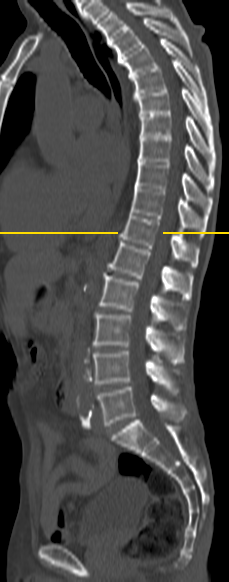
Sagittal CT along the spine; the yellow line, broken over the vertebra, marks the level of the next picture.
The line crosses the T12 vertebral body.
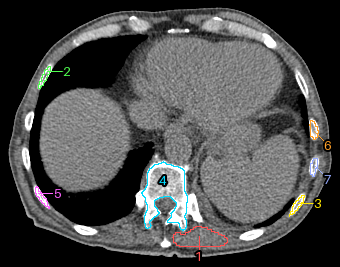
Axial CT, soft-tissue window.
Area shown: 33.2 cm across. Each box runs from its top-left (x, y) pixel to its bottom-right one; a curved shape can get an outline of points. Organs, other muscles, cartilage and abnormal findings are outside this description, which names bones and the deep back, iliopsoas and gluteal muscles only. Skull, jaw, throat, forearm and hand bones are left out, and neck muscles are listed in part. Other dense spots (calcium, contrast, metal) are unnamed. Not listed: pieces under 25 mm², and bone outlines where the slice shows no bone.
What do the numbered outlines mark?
1: left paraspinal muscles
2: right rib 7
3: left rib 10
4: T12
5: right rib 10
6: left rib 8
7: left rib 9
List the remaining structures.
Part of T11: (161, 238) to (169, 246)
Left rib 6: (269, 41) to (275, 48)
Left rib 7: (296, 72) to (308, 97)
Left rib 11: (239, 231) to (261, 239)
Left rib 12: (188, 201) to (201, 220)
Right rib 8: (25, 112) to (34, 129)
Right rib 9: (22, 149) to (29, 169)
Right rib 11: (75, 226) to (97, 234)
Right rib 12: (136, 193) to (143, 206)
Right paraspinal muscles: (110, 223) to (160, 243)